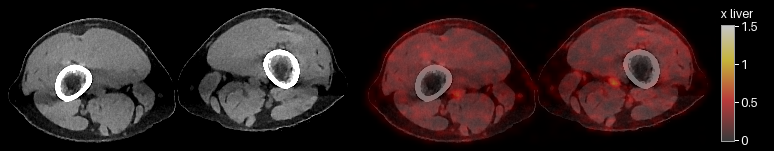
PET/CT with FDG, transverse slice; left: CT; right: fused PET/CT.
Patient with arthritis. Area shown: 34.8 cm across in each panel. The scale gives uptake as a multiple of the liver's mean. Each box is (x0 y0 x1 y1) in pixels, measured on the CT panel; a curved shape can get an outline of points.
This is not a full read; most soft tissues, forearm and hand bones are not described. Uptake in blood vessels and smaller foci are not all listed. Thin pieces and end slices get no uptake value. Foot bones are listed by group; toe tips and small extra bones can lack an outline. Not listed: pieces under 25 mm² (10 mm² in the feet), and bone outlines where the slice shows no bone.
Thighs.
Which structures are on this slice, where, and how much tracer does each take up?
[{"structure": "left femur", "location": "(263 48 301 89)", "uptake": "about 0.1 x liver"}, {"structure": "right femur", "location": "(54 63 92 101)", "uptake": "about 0.1 x liver"}]